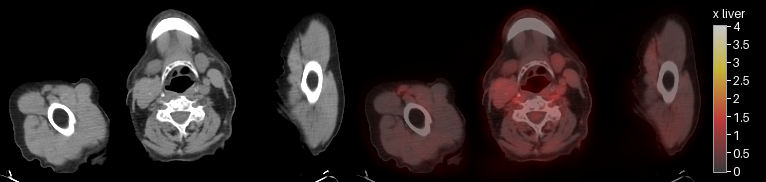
FDG PET/CT, axial slice; left: CT; right: fused PET/CT.
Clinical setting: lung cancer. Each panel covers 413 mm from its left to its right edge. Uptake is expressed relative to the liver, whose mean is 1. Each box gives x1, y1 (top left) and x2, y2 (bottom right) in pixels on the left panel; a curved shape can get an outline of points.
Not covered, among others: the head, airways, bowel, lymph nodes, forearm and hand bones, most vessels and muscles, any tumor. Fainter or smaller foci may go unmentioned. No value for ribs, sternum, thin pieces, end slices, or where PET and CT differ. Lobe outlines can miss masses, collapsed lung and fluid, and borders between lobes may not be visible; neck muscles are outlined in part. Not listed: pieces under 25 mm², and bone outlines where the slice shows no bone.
Level of the middle cervical spine.
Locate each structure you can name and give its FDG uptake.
Left humerus, x1=302 y1=61 x2=321 y2=101, mean uptake 0.2 times the liver's. Right humerus x1=48 y1=103 x2=74 y2=135: mean uptake 0.2 times the liver's. The cervical vertebrae (parts of two levels) are at x1=178 y1=96 x2=185 y2=100 and x1=157 y1=100 x2=204 y2=137.